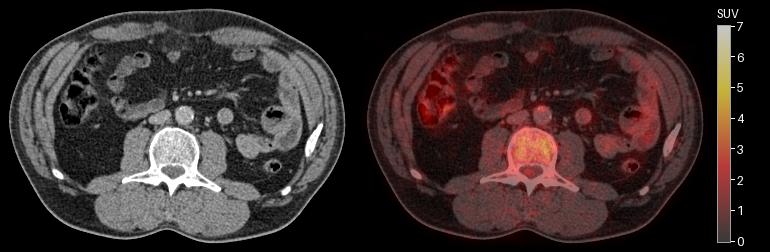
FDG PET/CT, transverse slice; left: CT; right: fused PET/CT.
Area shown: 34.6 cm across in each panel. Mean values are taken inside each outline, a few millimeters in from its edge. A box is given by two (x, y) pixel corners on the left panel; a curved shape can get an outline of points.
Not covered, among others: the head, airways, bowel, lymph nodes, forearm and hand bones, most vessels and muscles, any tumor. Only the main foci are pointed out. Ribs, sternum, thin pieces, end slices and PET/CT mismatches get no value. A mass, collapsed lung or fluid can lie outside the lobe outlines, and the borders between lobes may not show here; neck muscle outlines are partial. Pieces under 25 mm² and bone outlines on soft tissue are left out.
Abdomen.
The aorta is at (175, 105)-(193, 124), SUVmean about 1.3. Inferior vena cava at (149, 110)-(169, 123). Left deep back muscles (177, 190)-(245, 230): SUVmean about 0.6. The right deep back muscles are at (98, 185)-(165, 226), SUVmean about 0.7. The left psoas is at (201, 131)-(225, 177), SUVmean about 0.8. The right psoas is at (123, 128)-(148, 169), SUVmean about 1.0. The vertebra is at (123, 128)-(219, 194), SUVmean about 2.8. Right rib at (53, 170)-(62, 177). Left ribs at (306, 132)-(319, 155) and (283, 187)-(290, 194).